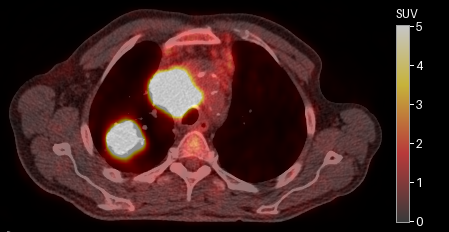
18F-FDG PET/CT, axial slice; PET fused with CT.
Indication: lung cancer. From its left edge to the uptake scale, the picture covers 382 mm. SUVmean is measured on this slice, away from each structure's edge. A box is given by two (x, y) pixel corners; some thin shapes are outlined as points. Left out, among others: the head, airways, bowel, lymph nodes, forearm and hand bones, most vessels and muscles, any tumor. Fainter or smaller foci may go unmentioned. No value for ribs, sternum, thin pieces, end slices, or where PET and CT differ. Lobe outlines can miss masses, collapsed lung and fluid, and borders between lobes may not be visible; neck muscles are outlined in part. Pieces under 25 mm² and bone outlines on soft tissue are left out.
Thoracic level.
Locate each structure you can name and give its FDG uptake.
| Structure | Location | Uptake |
|---|---|---|
| upper lobe of the left lung | (213, 43)-(305, 181) | mean SUV 0.3 |
| upper lobe of the right lung | (90, 42)-(172, 170) and (106, 150)-(112, 155) | mean SUV 0.4 |
| aorta | (198, 75)-(212, 96) | - |
| left paraspinal muscles | (195, 180)-(228, 204) | mean SUV 0.8 |
| right paraspinal muscles | (153, 177)-(185, 202) | mean SUV 0.8 |
| left scapula | outline (330, 151) (340, 155) (341, 159) (323, 166) (311, 184) (285, 196) (275, 213) (258, 211) (261, 206) (272, 205) (289, 191) (310, 182) | - |
| right scapula | outline (60, 143) (69, 145) (80, 174) (109, 194) (128, 199) (133, 209) (101, 207) (105, 201) (102, 192) (76, 172) (67, 155) (54, 152) (53, 146) | mean SUV 0.7 |
| sternum | (169, 27)-(218, 46) | - |
| vertebrae (parts of two levels) | (175, 131)-(211, 161) and (172, 163)-(183, 167) and outline (172, 166) (185, 168) (189, 172) (206, 171) (207, 169) (209, 171) (192, 185) (189, 198) (187, 198) (189, 196) (187, 183) (180, 174) (170, 168) and (198, 166)-(208, 170) and (213, 179)-(223, 187) | mean SUV 1.9 |
| right ribs | (101, 37)-(137, 81) and (164, 41)-(170, 47) and (81, 125)-(92, 154) and outline (169, 152) (174, 152) (171, 163) (151, 181) (132, 180) (138, 175) (160, 166) (168, 158) and (104, 169)-(125, 181) | - |
| left ribs | (243, 31)-(279, 64) and (306, 106)-(314, 134) and outline (213, 154) (216, 155) (217, 165) (223, 171) (248, 183) (256, 190) (229, 187) (210, 164) and (275, 165)-(299, 187) | - |
A focus of increased uptake lies in the right lung field, in or next to the upper lobe of the right lung, at (105, 118)-(145, 160); peak above the display maximum of SUV 5. There is a focus of increased uptake in the chest, right of the midline, next to the upper lobe of the right lung (peak above the display maximum of SUV 5), at (147, 66)-(201, 118).